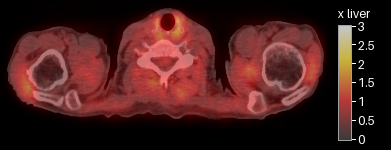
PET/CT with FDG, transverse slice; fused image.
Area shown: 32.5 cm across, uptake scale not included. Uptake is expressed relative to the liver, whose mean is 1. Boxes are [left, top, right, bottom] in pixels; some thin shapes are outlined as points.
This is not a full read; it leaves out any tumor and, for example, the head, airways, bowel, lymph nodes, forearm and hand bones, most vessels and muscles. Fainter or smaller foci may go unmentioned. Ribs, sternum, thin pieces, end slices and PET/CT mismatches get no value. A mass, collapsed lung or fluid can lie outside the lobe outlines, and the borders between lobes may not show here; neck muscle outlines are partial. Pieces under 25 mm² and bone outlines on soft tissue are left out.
Level of the lower cervical spine.
Left clavicle [247, 92, 264, 111]: mean uptake 0.7 times the liver's. Right clavicle at [66, 92, 80, 107]. Left humerus, [262, 42, 305, 91], mean uptake 0.4 times the liver's. Right humerus, [27, 49, 67, 94], mean uptake 0.4 times the liver's. Left scapula at [282, 86, 307, 104]. Right scapula at [33, 92, 63, 104]. Cervical vertebrae (parts of two levels) outline 160,40 173,45 185,42 178,51 186,60 192,60 187,67 176,68 168,74 165,78 167,85 160,82 162,77 158,71 137,64 139,55 136,49 145,54 150,50 143,45 145,43 152,46 and [183, 54, 192, 59]: mean uptake 1.0 times the liver's.
A focus of increased uptake lies in the lower neck, left of the midline, in front of the spine, at [171, 16, 182, 36]; peak uptake 1.8 times the liver's mean. Focal uptake in the lower neck, near the midline, next to the spine, at [157, 32, 162, 38]: peak uptake 1.5 times the liver's mean. Focal uptake in the right arm or shoulder, at [24, 82, 30, 92]: peak uptake 1.5 times the liver's mean.